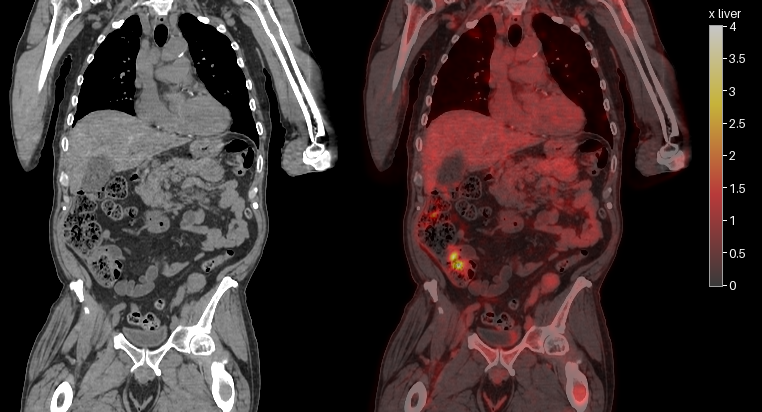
18F-FDG PET/CT, coronal reformat; CT on the left, PET fused with CT on the right.
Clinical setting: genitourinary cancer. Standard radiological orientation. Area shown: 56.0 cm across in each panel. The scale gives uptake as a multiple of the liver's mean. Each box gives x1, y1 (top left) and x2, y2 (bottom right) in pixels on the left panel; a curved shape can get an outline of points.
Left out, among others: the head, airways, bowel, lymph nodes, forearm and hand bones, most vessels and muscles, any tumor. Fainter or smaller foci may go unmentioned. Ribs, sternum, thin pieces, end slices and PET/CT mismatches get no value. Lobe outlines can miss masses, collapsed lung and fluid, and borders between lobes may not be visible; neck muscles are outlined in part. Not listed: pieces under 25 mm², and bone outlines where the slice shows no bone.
The plane lies in the middle of the trunk.
Outlined structures:
Urinary bladder: x1=123 y1=325 x2=166 y2=345; peak uptake 1.2 times the liver's mean
Gallbladder: x1=81 y1=157 x2=113 y2=193; mean uptake 0.4 times the liver's
Liver: x1=67 y1=111 x2=188 y2=194; here 1.0 times the whole liver's mean
Left lower lobe: x1=255 y1=142 x2=258 y2=147
Right lower lobe: x1=73 y1=113 x2=86 y2=124
Right middle lobe: x1=77 y1=82 x2=134 y2=115; mean uptake 0.3 times the liver's
Left upper lobe: outline 184,15 189,15 202,25 209,26 229,41 235,56 235,64 240,69 244,79 250,116 258,141 254,143 247,135 231,131 234,122 230,108 216,100 207,91 201,79 197,77 188,44 178,27 179,19; mean uptake 0.3 times the liver's
Right upper lobe: x1=84 y1=18 x2=140 y2=86; mean uptake 0.3 times the liver's
Pancreas: outline 176,158 177,160 186,160 189,163 192,161 197,163 198,171 185,173 175,171 172,166 168,168 168,175 163,176 162,181 159,183 159,191 163,199 162,206 147,206 135,189 141,183 147,181 149,173 153,171 155,164 156,167 163,166; mean uptake 0.8 times the liver's
Stomach: x1=189 y1=139 x2=223 y2=157; mean uptake 0.9 times the liver's
Myocardium: outline 196,94 211,94 227,108 230,121 224,132 214,135 194,134 186,131 180,124 175,115 176,111 183,114 189,124 199,130 215,130 223,124 225,117 221,108 205,97 192,97; mean uptake 0.8 times the liver's
Right atrium: x1=136 y1=91 x2=169 y2=124; mean uptake 0.9 times the liver's
Left ventricle: x1=176 y1=98 x2=224 y2=129; mean uptake 1.0 times the liver's
Right ventricle: x1=157 y1=113 x2=185 y2=132; mean uptake 0.9 times the liver's
Aorta: x1=160 y1=38 x2=185 y2=61; mean uptake 0.9 times the liver's
Left iliac artery: x1=176 y1=286 x2=184 y2=304 and x1=172 y1=315 x2=177 y2=320
Right iliac artery: x1=111 y1=304 x2=125 y2=313
Left external iliac or femoral vein: x1=170 y1=321 x2=177 y2=329
Right iliac or femoral vein: x1=111 y1=312 x2=119 y2=327
Portal and splenic vein: x1=162 y1=177 x2=177 y2=181
Pulmonary artery: x1=155 y1=57 x2=188 y2=81; mean uptake 0.9 times the liver's
Left gluteus medius: x1=223 y1=296 x2=241 y2=336; mean uptake 0.2 times the liver's
Left gluteus minimus: x1=215 y1=295 x2=229 y2=341; mean uptake 0.2 times the liver's
Left iliopsoas: outline 217,284 216,294 212,296 196,322 191,324 181,322 180,315 184,305 197,301 and x1=209 y1=369 x2=211 y2=374; mean uptake 0.3 times the liver's
Right iliopsoas: x1=76 y1=295 x2=107 y2=361; mean uptake 0.3 times the liver's
Left ilium, acetabulum and pubic bone: outline 226,276 230,277 236,285 229,286 218,298 212,314 211,327 206,332 196,332 194,334 189,346 189,352 178,351 174,346 168,348 159,361 159,374 156,374 146,361 148,350 149,352 154,352 164,346 178,325 192,327 198,323 207,305 213,296 217,294 219,284; mean uptake 0.7 times the liver's
Right pubic bone: outline 120,333 132,346 141,349 144,355 143,363 131,371 135,364 131,356 124,349 115,348 114,337; mean uptake 0.8 times the liver's
Right ilium: x1=70 y1=279 x2=83 y2=301 and x1=85 y1=308 x2=87 y2=311; mean uptake 0.4 times the liver's
Left femur: x1=211 y1=359 x2=234 y2=411 and x1=190 y1=333 x2=214 y2=357; mean uptake 0.7 times the liver's
Right femur: x1=50 y1=381 x2=72 y2=411; mean uptake 0.3 times the liver's
Left humerus: outline 244,0 268,0 286,38 295,64 305,82 305,86 317,107 323,125 323,134 318,136 317,143 323,145 324,150 311,159 306,154 306,148 312,144 312,141 305,116 295,96 294,89 257,12 247,0; mean uptake 0.4 times the liver's
Right humerus: outline 51,0 80,0 81,8 66,23 42,87 38,90 50,25 54,15 54,6; mean uptake 0.6 times the liver's
Right scapula: x1=90 y1=0 x2=100 y2=3
Vertebra: x1=141 y1=0 x2=172 y2=14; mean uptake 0.7 times the liver's
Right ribs: x1=112 y1=21 x2=124 y2=28 and x1=97 y1=35 x2=105 y2=42 and x1=87 y1=54 x2=92 y2=62 and x1=78 y1=76 x2=82 y2=84 and x1=72 y1=97 x2=77 y2=105 and x1=67 y1=114 x2=72 y2=124 and x1=61 y1=138 x2=67 y2=150 and x1=60 y1=172 x2=66 y2=179
Left ribs: x1=198 y1=16 x2=208 y2=22 and x1=217 y1=25 x2=225 y2=31 and x1=231 y1=41 x2=237 y2=49 and x1=237 y1=57 x2=243 y2=66 and x1=246 y1=81 x2=251 y2=88 and x1=249 y1=98 x2=254 y2=109 and x1=256 y1=122 x2=262 y2=134 and x1=257 y1=155 x2=262 y2=171 and x1=254 y1=188 x2=256 y2=191 and x1=254 y1=202 x2=257 y2=207
There is increased uptake outside the named organs at x1=96 y1=252 x2=108 y2=269 (peak uptake 3.7 times the liver's mean).